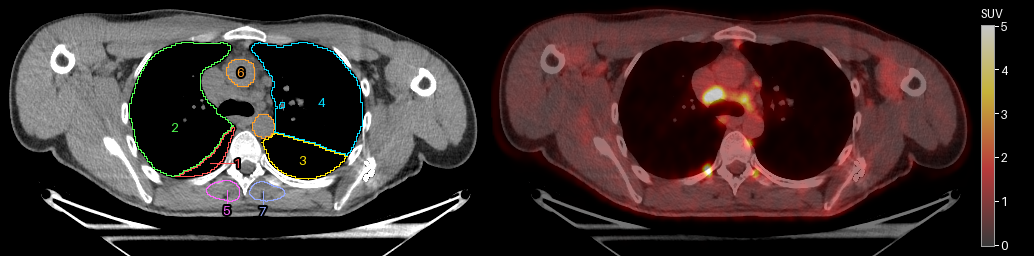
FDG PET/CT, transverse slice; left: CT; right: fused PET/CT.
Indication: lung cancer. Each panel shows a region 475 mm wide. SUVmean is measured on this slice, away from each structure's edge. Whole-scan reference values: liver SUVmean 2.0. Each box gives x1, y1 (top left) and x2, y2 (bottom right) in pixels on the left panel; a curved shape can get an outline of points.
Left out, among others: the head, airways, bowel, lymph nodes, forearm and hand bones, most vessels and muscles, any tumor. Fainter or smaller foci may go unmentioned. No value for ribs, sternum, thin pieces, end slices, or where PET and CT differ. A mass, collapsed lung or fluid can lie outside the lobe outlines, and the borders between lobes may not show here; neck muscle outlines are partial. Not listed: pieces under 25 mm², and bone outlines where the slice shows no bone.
Thoracic level.
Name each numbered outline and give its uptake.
1: lower lobe of the right lung
2: upper lobe of the right lung, mean SUV 0.3, well below the liver
3: lower lobe of the left lung, mean SUV 0.3, well below the liver
4: upper lobe of the left lung, mean SUV 0.3, well below the liver
5: right paraspinal muscles, mean SUV 0.7
6: aorta, mean SUV 1.3, below the liver
7: left paraspinal muscles, mean SUV 0.7
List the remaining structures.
Left humerus: x1=411 y1=68 x2=435 y2=95; mean SUV 0.4
Right humerus: x1=51 y1=45 x2=74 y2=73; mean SUV 0.5
Left scapula: outline 369,156 374,159 372,176 367,181 360,180 340,207 336,208 335,204 344,197
Right scapula: outline 105,136 117,142 141,187 150,197 149,201 141,195 123,161 108,149 104,141
Sternum: x1=223 y1=27 x2=265 y2=41
Vertebrae (parts of two levels): x1=230 y1=131 x2=260 y2=162 and x1=228 y1=166 x2=240 y2=176 and x1=253 y1=166 x2=263 y2=175 and x1=231 y1=174 x2=253 y2=192 and x1=270 y1=178 x2=277 y2=184; mean SUV 1.0
Right ribs: x1=134 y1=55 x2=148 y2=77 and x1=122 y1=105 x2=127 y2=124 and x1=127 y1=137 x2=136 y2=156 and x1=196 y1=159 x2=229 y2=183 and x1=143 y1=167 x2=160 y2=183
Left ribs: x1=335 y1=50 x2=350 y2=68 and x1=361 y1=80 x2=368 y2=96 and x1=363 y1=114 x2=369 y2=132 and x1=348 y1=147 x2=360 y2=164 and outline 263,155 276,170 288,177 330,181 312,187 283,182 262,165
Focal uptake in the chest, right of the midline, next to the upper lobe of the right lung, at x1=212 y1=86 x2=236 y2=104: peak above the display maximum of SUV 5. There is a focus of increased uptake in the chest, right of the midline, next to the lower lobe of the right lung and a right rib (peak above the display maximum of SUV 5), at x1=212 y1=164 x2=222 y2=176. A focus of increased uptake lies in the chest, near the midline, at x1=247 y1=94 x2=260 y2=108; SUV up to 4.4 here. A focus of increased uptake lies in the chest, left of the midline, next to a left rib and the spine, at x1=263 y1=170 x2=268 y2=176; SUV up to 3.6 here. Uptake next to a vertebra can come from degenerative change or muscle, though infection, inflammation or a tumor can look alike.